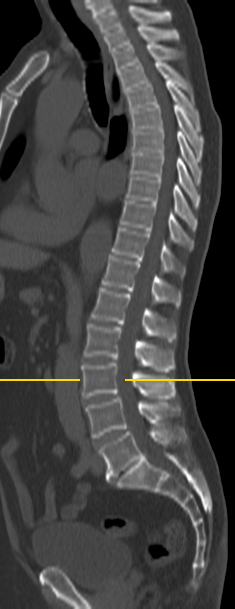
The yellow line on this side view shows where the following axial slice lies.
The line runs through the body of L3.
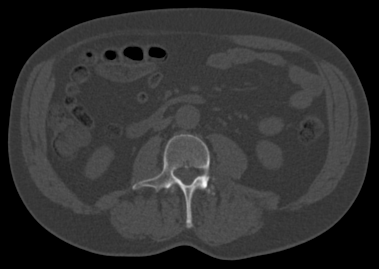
Axial CT, bone window.
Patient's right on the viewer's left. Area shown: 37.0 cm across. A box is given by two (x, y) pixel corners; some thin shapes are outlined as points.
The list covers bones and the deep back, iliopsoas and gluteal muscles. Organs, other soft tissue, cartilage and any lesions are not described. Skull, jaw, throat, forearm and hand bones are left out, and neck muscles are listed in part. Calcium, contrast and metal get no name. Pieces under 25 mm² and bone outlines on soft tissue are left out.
Structures:
- L3 vertebra: outline (181, 134) (198, 137) (209, 151) (207, 168) (181, 165) (172, 171) (184, 185) (190, 185) (196, 177) (207, 176) (209, 192) (196, 188) (190, 199) (190, 227) (187, 227) (187, 203) (178, 184) (174, 182) (158, 190) (150, 185) (133, 188) (134, 183) (161, 173) (168, 140)
- Left deep back muscles: (196, 189)-(258, 241)
- Right deep back muscles: (113, 193)-(183, 238)
- Left psoas: (211, 136)-(244, 176)
- Right psoas: (134, 137)-(160, 176)